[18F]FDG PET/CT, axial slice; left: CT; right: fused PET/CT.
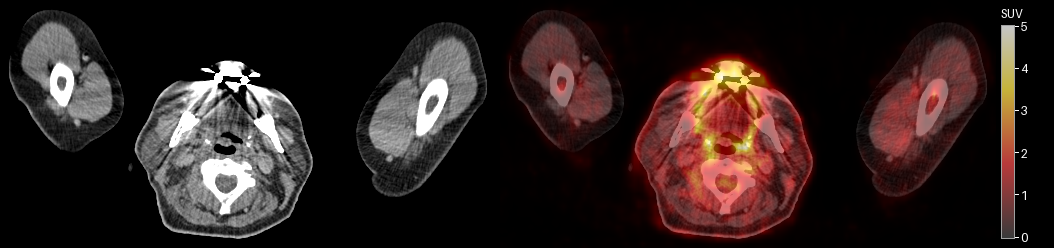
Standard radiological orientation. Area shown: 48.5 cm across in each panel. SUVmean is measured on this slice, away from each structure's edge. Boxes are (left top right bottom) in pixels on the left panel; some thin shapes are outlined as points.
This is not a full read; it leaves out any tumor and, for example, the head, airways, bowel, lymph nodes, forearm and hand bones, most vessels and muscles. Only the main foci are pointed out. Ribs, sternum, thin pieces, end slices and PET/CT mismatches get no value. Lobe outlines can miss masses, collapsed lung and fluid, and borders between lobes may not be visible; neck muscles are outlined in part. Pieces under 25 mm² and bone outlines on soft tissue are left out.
Level of the upper cervical spine.
Left humerus, (416 78 447 135), SUVmean 1.2. The right humerus is at (51 63 73 106), SUVmean 0.9. Cervical vertebra, (201 159 254 213), SUVmean 1.7.
A focus of increased uptake lies at the level of the upper neck, over 4 cm in front of the spine, near the midline, at (216 72 228 80); peak SUV 4.7 in this picture. A focus of increased uptake lies at the level of the upper neck, left of the midline, in front of the spine, at (237 141 248 149); peak SUV 4.6 in this picture. Focal uptake at the level of the upper neck, right of the midline, in front of the spine, at (207 139 210 147): peak SUV 4.4 in this picture. Focal uptake at the level of the upper neck, over 4 cm in front of the spine, near the midline, at (231 71 237 77): peak SUV 4.2 in this picture.